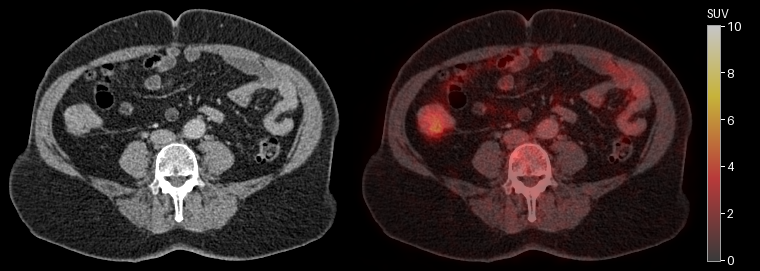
FDG PET/CT, transverse slice; CT on the left, PET fused with CT on the right.
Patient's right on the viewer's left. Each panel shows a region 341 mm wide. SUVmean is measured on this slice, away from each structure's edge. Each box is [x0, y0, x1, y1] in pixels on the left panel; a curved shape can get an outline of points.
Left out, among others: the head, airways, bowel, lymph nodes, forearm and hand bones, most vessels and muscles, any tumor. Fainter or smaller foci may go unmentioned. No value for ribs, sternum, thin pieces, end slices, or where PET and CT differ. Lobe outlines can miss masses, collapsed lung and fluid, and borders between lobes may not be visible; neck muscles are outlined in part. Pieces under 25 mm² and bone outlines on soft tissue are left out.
The slice passes through the abdomen.
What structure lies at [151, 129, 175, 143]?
Inferior vena cava, SUVmean about 1.7.
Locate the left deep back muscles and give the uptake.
At [185, 190, 236, 230]; SUVmean about 1.0.
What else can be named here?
Vertebra: [151, 143, 203, 221]; SUVmean about 2.4
Right psoas: [122, 141, 149, 177]; SUVmean about 1.0
Left psoas: [202, 141, 232, 174]; SUVmean about 0.9
Aorta: [183, 118, 204, 137]; SUVmean about 1.9
Right deep back muscles: [119, 195, 173, 230]; SUVmean about 1.0
There is increased uptake outside the named organs at [77, 118, 88, 132] (peak SUV 4.9 in this picture).